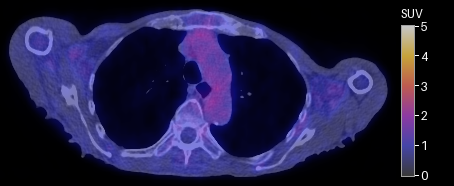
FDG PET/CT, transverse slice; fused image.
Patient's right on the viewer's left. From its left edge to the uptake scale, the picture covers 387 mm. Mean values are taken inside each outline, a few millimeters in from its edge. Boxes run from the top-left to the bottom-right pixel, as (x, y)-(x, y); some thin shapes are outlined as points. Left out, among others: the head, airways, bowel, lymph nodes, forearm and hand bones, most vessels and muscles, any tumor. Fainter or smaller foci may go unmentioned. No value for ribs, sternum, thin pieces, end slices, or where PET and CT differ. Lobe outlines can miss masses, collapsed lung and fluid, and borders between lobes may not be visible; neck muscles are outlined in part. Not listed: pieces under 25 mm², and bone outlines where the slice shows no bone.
Chest.
[{"structure": "left lower lobe", "location": "(211, 118)-(281, 156)", "uptake": "SUVmean about 0.3"}, {"structure": "right lower lobe", "location": "outline (167, 120) (169, 122) (163, 133) (152, 144) (144, 147) (122, 145)"}, {"structure": "left upper lobe", "location": "(219, 35)-(304, 137)", "uptake": "SUVmean about 0.3"}, {"structure": "right upper lobe", "location": "(94, 28)-(186, 144)", "uptake": "SUVmean about 0.3"}, {"structure": "aorta", "location": "(199, 46)-(232, 124)", "uptake": "SUVmean about 1.5"}, {"structure": "left deep back muscles", "location": "(191, 151)-(215, 167)", "uptake": "SUVmean about 0.9"}, {"structure": "right deep back muscles", "location": "(161, 148)-(183, 164)", "uptake": "SUVmean about 1.0"}, {"structure": "left humerus", "location": "(348, 70)-(372, 93)", "uptake": "SUVmean about 0.9"}, {"structure": "right humerus", "location": "(25, 26)-(52, 55)", "uptake": "SUVmean about 1.0"}, {"structure": "left scapula", "location": "outline (306, 128) (313, 129) (312, 135) (305, 142) (290, 150) (281, 163) (273, 167) (257, 169) (258, 166) (268, 167) (279, 161)"}, {"structure": "right scapula", "location": "outline (63, 85) (73, 85) (80, 112) (90, 134) (110, 155) (101, 152) (92, 143) (77, 111) (67, 103) (62, 92)"}, {"structure": "sternum", "location": "(180, 11)-(234, 30)"}, {"structure": "vertebrae (parts of two levels)", "location": "(174, 98)-(204, 127) and outline (177, 125) (184, 125) (180, 139) (187, 145) (196, 139) (196, 129) (200, 129) (201, 137) (216, 149) (218, 157) (211, 156) (200, 145) (171, 145) (164, 153) (156, 154) (174, 136) and (182, 148)-(192, 162)", "uptake": "SUVmean about 1.2"}, {"structure": "right ribs", "location": "(107, 38)-(121, 54) and (90, 75)-(93, 88) and (90, 101)-(93, 113) and outline (171, 124) (172, 134) (150, 156) (122, 154) (125, 149) (143, 149) (153, 145) (166, 133) and (96, 125)-(104, 137)"}, {"structure": "left ribs", "location": "(254, 28)-(264, 37) and (288, 54)-(298, 70) and (305, 94)-(310, 107) and (299, 111)-(304, 120) and (204, 126)-(223, 153) and (287, 129)-(293, 141) and (247, 151)-(272, 164)"}]